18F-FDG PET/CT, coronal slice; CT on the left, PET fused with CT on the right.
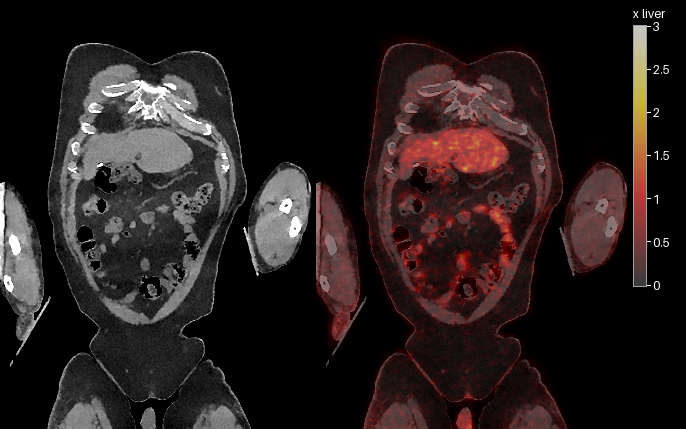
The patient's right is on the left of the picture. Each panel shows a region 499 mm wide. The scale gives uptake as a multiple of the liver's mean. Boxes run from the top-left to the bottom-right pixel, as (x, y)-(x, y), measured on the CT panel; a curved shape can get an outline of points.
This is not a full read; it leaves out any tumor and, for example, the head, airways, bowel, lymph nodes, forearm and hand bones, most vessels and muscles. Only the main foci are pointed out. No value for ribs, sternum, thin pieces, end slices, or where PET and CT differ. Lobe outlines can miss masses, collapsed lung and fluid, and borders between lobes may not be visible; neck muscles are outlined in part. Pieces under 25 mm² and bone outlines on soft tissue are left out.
The plane lies in the front part of the trunk.
Structures:
Liver: (82, 128)-(192, 179); mean uptake on this slice 1.0 times the whole liver's mean
Sternum: (140, 81)-(160, 118)
Right ribs: (89, 104)-(99, 112) and (80, 123)-(93, 133) and (72, 143)-(78, 154)